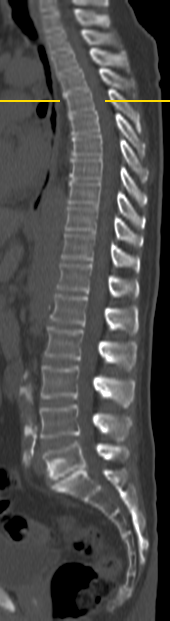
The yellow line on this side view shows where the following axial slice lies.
Level: T5.
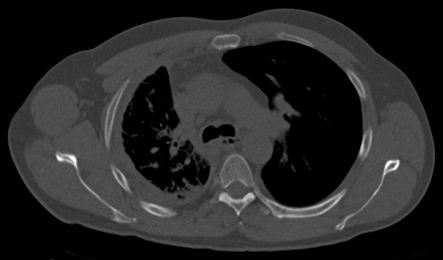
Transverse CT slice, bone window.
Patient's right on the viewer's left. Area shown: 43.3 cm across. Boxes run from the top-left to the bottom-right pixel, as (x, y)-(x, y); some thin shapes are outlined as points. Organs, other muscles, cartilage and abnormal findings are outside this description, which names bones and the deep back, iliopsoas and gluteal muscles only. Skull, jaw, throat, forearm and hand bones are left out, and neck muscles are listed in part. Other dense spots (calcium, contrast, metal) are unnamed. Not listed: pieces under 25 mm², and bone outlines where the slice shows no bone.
T5 vertebra: (220, 154)-(253, 188) and outline (220, 194) (227, 194) (235, 200) (249, 194) (253, 194) (254, 197) (242, 207) (239, 214) (222, 200) (206, 206) (209, 200) (216, 201). Left 3rd rib: (281, 32)-(311, 46). Left 4th rib: (347, 69)-(364, 99). Left 5th rib: (358, 128)-(371, 160). Left 6th rib at outline (255, 184) (268, 199) (292, 209) (316, 206) (343, 190) (344, 193) (322, 213) (277, 216) (259, 198). Right 3rd rib at outline (124, 84) (124, 89) (119, 95) (114, 112) (109, 147) (105, 138) (108, 109). The right 4th rib is at (112, 166)-(131, 192). The right 5th rib is at (140, 201)-(174, 216). The sternum is at (211, 34)-(240, 49). The left scapula is at outline (389, 159) (399, 161) (397, 168) (384, 176) (379, 189) (363, 208) (352, 215) (342, 228) (336, 228) (348, 215) (357, 211) (369, 199) (379, 185) (384, 165). Right scapula at outline (57, 151) (73, 154) (82, 180) (105, 202) (135, 220) (124, 222) (114, 219) (109, 208) (84, 186) (74, 167) (57, 160). Left deep back muscles: (243, 206)-(274, 230). Right deep back muscles: (197, 206)-(233, 230).